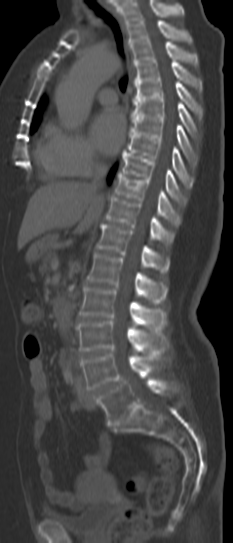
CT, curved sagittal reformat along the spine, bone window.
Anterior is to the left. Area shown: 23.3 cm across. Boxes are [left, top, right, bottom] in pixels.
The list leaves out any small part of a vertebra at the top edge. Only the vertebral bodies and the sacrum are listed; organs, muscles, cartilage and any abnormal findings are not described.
Vertebral bodies, top to bottom:
- C7: [115, 0, 123, 8] (cut by the top edge)
- T1: [124, 6, 139, 21]
- T2: [127, 24, 145, 41]
- T3: [134, 42, 152, 59]
- T4: [137, 63, 158, 80]
- T5: [136, 81, 162, 98]
- T6: [136, 99, 164, 116]
- T7: [135, 118, 162, 137]
- T8: [130, 136, 159, 158]
- T9: [124, 156, 153, 176]
- T10: [117, 178, 147, 199]
- T11: [108, 201, 138, 224]
- T12: [100, 228, 130, 251]
- L1: [90, 256, 122, 282]
- L2: [81, 288, 114, 314]
- L3: [79, 321, 113, 350]
- L4: [82, 355, 117, 386]
- L5: [100, 384, 134, 422]
- Sacrum and coccyx: [114, 402, 206, 533]